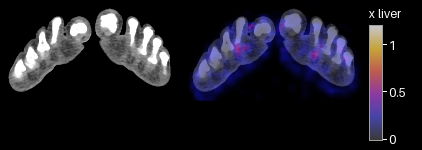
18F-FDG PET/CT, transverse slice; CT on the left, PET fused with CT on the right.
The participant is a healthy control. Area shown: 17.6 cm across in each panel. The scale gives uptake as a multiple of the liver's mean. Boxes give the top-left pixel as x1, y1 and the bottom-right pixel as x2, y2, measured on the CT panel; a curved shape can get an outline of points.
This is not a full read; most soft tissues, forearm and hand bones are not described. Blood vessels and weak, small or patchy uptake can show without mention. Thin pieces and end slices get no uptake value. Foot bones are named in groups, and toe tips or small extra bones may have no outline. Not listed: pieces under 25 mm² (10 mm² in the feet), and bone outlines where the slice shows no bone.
The slice passes through the ankles or feet.
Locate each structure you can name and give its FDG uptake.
Right metatarsal and toe bones at outline 42,32 48,48 42,56 39,55 35,59 31,67 27,66 19,76 16,76 15,68 19,61 25,62 29,49 31,48 35,53 38,52 and x1=70 y1=22 x2=85 y2=37 and x1=51 y1=19 x2=59 y2=43. The left toe bones are at x1=101 y1=13 x2=116 y2=32 and x1=139 y1=27 x2=151 y2=54 and x1=149 y1=39 x2=159 y2=63 and x1=129 y1=19 x2=136 y2=44 and x1=160 y1=52 x2=166 y2=66.